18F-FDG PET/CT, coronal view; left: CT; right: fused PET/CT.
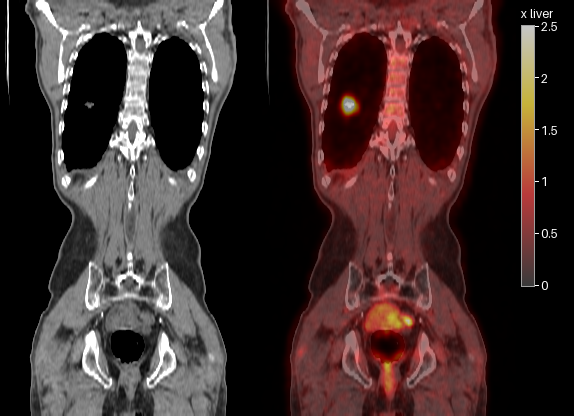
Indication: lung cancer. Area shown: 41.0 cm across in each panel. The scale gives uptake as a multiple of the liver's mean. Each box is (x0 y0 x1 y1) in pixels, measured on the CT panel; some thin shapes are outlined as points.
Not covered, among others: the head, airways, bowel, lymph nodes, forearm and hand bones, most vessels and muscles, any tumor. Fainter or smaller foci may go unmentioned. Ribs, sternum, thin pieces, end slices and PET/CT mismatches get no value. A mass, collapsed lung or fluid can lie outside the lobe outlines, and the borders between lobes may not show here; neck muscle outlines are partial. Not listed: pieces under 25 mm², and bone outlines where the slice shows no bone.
The plane lies in the back part of the trunk.
On this slice:
- Left lower lobe: (150 38 202 168); mean uptake 0.2 times the liver's
- Right lower lobe: (62 56 125 168); mean uptake 0.2 times the liver's
- Right upper lobe: (73 34 124 77); mean uptake 0.2 times the liver's
- Left deep back muscles: (135 153 176 277) and (142 9 159 30); mean uptake 0.4 times the liver's
- Right deep back muscles: (85 156 127 277) and (115 13 135 30); mean uptake 0.4 times the liver's
- Left gluteus maximus: outline 185,288 188,288 190,293 193,294 197,306 212,325 218,344 218,349 215,352 207,352 204,349 200,328 186,299 and (194 394 209 415); mean uptake 0.4 times the liver's
- Right gluteus maximus: (39 288 71 415); mean uptake 0.3 times the liver's
- Left gluteus medius: (172 275 190 331); mean uptake 0.3 times the liver's
- Right gluteus medius: (67 272 86 327); mean uptake 0.3 times the liver's
- Left hip bone: (147 332 175 387); mean uptake 0.3 times the liver's
- Left ilium: (153 263 171 309); mean uptake 0.2 times the liver's
- Right hip bone: (82 332 111 387); mean uptake 0.3 times the liver's
- Right ilium: (85 263 102 309); mean uptake 0.2 times the liver's
- Sacrum: (98 266 158 306); mean uptake 0.3 times the liver's
- Left scapula: outline 217,0 222,0 221,8 217,9 217,12 215,13 215,15 213,15 212,18 209,19 209,21 207,22 207,24 205,25 204,28 205,37 207,38 207,43 210,44 210,49 213,56 213,62 215,66 216,80 213,80 212,77 213,63 211,58 211,53 209,52 208,47 206,46 205,38 203,37 202,31 200,30 199,25 203,25 204,22 208,21 209,16 211,15 212,12 213,6 215,5 and (183 22 187 27)
- Right scapula: outline 38,0 44,0 47,3 55,24 59,28 64,28 65,31 77,31 83,25 83,30 80,31 83,37 80,40 78,40 81,37 80,33 67,33 62,44 61,65 64,69 63,80 59,80 58,74 62,34 58,27 54,27 51,24 42,9 38,8; mean uptake 0.2 times the liver's
- Vertebrae (parts of 13 levels): (137 22 141 27) and (119 25 124 30) and (128 28 150 37) and (130 34 138 55) and (144 34 151 52) and (128 56 148 71) and (127 72 146 87) and (125 84 145 102) and (122 103 144 118) and (122 119 130 127) and (135 119 142 130) and (115 131 148 159) and (118 156 120 162) and (143 156 146 159) and (130 166 134 177) and (128 181 133 199) and (128 203 130 209) and (128 253 132 259); mean uptake 1.0 times the liver's
- Right ribs: (102 25 114 30) and (76 34 90 46) and (121 38 127 43) and (128 50 130 58) and (70 53 76 62) and (66 69 72 77) and (63 84 69 93) and (61 100 66 112) and (119 113 122 124) and (59 122 63 133) and (109 134 117 146) and (58 150 62 165) and (62 175 69 187) and (85 178 94 187)
- Left ribs: (155 38 166 43) and (190 44 200 52) and (149 53 152 62) and (200 63 206 74) and (202 81 208 93) and (203 100 207 112) and (143 116 148 124) and (202 122 207 133) and (147 134 154 146) and (197 147 203 159) and (189 169 194 180) and (169 178 174 184)
There is a focus of increased uptake in the right lung field, in or next to the right lower lobe (peak above 2.5 times the liver's mean, the top of the scale), at (81 97 97 115).
Further areas of uptake in the abdomen or pelvis: (145 319 149 324); peak uptake 2.4 times the liver's mean.